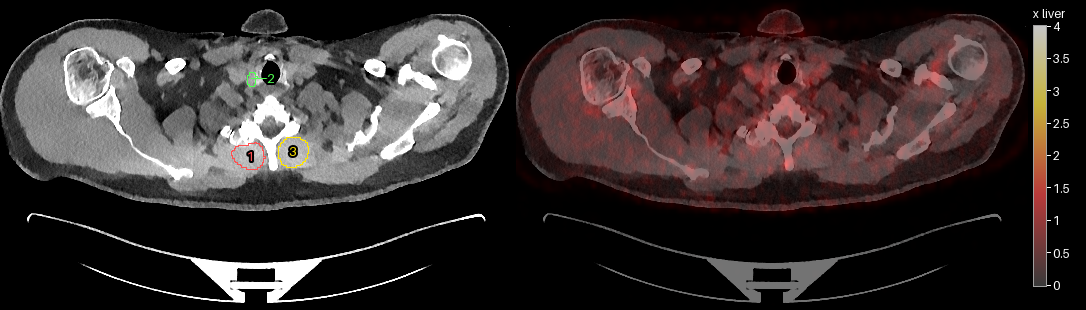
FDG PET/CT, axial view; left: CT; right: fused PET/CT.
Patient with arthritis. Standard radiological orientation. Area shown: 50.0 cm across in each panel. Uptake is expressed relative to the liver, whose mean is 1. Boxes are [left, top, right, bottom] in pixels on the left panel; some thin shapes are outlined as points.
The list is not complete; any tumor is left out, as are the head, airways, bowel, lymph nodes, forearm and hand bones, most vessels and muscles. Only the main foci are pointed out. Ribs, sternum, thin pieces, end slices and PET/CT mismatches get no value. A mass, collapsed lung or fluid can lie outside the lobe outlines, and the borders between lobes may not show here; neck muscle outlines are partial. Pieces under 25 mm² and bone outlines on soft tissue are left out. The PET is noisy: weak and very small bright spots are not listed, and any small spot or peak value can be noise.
Lower neck and top of the chest.
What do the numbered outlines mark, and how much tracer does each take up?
1: right deep back muscles, mean uptake 0.5 times the liver's
2: right thyroid lobe
3: left deep back muscles, mean uptake 0.5 times the liver's
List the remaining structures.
Left thyroid lobe: [287, 68, 294, 81]
Left clavicle: [361, 58, 383, 75]
Right clavicle: [167, 56, 188, 72]
Left humerus: [431, 32, 473, 83]; mean uptake 0.2 times the liver's
Right humerus: [64, 47, 112, 104]; mean uptake 0.5 times the liver's
Left scapula: outline 428,102 438,105 438,110 413,128 409,147 397,157 379,160 369,149 351,152 356,136 360,134 367,139 375,132 381,111 383,123 378,145 398,138 and [396, 59, 440, 92]; mean uptake 0.6 times the liver's
Right scapula: outline 109,85 114,87 115,100 119,104 120,129 132,146 144,156 178,170 191,171 191,175 176,180 165,167 141,157 111,121 93,117 87,112 86,105 99,98 and [118, 58, 132, 72]; mean uptake 0.6 times the liver's
Vertebrae (parts of two levels): [253, 99, 287, 124] and [273, 124, 298, 146] and [229, 127, 260, 146] and [253, 134, 263, 141]; mean uptake 0.6 times the liver's
Right rib: [220, 126, 230, 135]